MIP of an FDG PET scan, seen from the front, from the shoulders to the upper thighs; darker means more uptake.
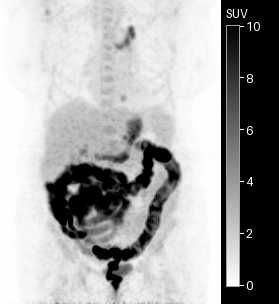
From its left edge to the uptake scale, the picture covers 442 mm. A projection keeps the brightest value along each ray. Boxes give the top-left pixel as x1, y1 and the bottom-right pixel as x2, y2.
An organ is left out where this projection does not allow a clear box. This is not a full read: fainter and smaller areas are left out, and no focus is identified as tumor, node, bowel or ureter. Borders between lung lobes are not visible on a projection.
| Structure | Location | Uptake |
|---|---|---|
| liver | x1=37 y1=97 x2=150 y2=192 | projected value about SUV 2.5 |
| spleen | x1=124 y1=105 x2=173 y2=159 | projected value about SUV 2.0 |
| stomach | x1=90 y1=113 x2=147 y2=169 | peak SUV 9.1 in this picture |
| left kidney | x1=127 y1=132 x2=163 y2=184 | peak SUV 6.3 in this picture |
| right kidney | x1=62 y1=143 x2=93 y2=190 | peak SUV 5.5 in this picture |
| urinary bladder | x1=91 y1=245 x2=137 y2=294 | peak above SUV 10, the top of the scale |
There is a focus of increased uptake in the chest, left of the midline (peak SUV 7.2 in this picture), at x1=113 y1=24 x2=136 y2=49. Focal uptake over the left adrenal gland, at x1=122 y1=135 x2=127 y2=141: peak SUV 6.2 in this picture. Focal uptake in the chest, left of the midline, at x1=120 y1=95 x2=126 y2=102: peak SUV 3.9 in this picture.
There is also increased uptake at x1=43 y1=139 x2=173 y2=256 and x1=106 y1=245 x2=121 y2=273 on this projection (brightest of these: peak above SUV 10, the top of the scale).